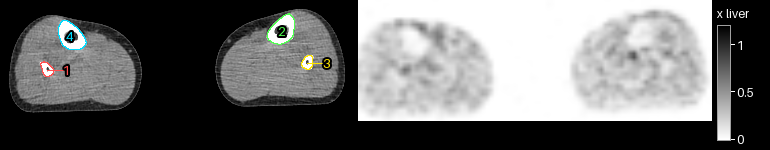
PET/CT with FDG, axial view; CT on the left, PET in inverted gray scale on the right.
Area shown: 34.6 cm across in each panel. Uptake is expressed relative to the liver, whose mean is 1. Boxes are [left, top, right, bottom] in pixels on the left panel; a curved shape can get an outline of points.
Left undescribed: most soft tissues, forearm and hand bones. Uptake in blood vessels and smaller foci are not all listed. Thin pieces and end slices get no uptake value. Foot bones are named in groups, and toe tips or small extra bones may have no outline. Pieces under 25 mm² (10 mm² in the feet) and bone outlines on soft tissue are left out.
Lower legs.
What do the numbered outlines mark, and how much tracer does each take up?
1: right fibula
2: left tibia, about 0.1 x liver
3: left fibula
4: right tibia, about 0.4 x liver